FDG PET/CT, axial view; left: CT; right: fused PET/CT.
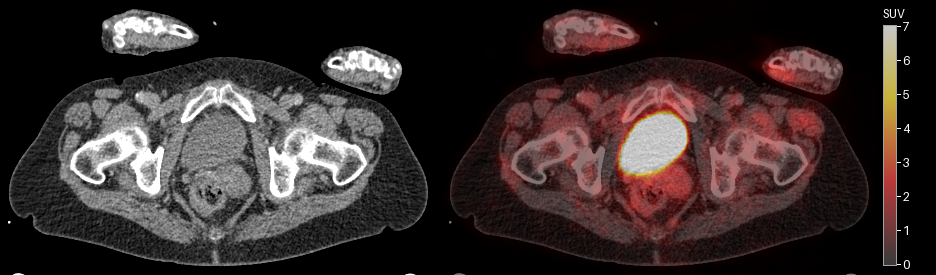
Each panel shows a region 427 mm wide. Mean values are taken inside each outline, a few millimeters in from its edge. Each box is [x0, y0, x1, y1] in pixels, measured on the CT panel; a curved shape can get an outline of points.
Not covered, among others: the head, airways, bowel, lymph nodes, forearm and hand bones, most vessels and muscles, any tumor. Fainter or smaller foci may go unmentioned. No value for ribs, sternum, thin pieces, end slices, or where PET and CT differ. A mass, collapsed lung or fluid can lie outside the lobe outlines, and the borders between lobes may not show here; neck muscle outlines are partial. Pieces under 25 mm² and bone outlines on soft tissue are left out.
Pelvic level.
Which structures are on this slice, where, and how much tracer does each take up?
Outlined structures:
- Urinary bladder: [190, 111, 245, 164]; peak above SUV 7, the top of the scale
- Left femoral artery: [293, 94, 301, 104]
- Right femoral artery: [136, 92, 146, 102]
- Left femoral vein: [279, 94, 292, 107]
- Right femoral vein: [145, 94, 157, 104]
- Left gluteus maximus: outline 353,186 360,186 360,195 346,207 263,238 239,238 242,223 262,212 307,197 346,191; SUVmean 0.5
- Right gluteus maximus: outline 75,185 118,192 157,206 183,220 191,228 191,239 173,241 131,219 92,207 76,193; SUVmean 0.5
- Left iliopsoas: [301, 105, 337, 135]; SUVmean 1.5
- Right iliopsoas: [105, 103, 137, 124]; SUVmean 0.9
- Left acetabulum and ischium: [269, 146, 298, 198]; SUVmean 1.0
- Left pubic bone: [219, 85, 255, 122]; SUVmean 1.5
- Right acetabulum and ischium: [132, 146, 163, 193]; SUVmean 0.9
- Right pubic bone: [181, 86, 215, 122]; SUVmean 1.3
- Coccyx or lowest sacrum: [212, 231, 220, 239]
- Left femur: [284, 128, 366, 184]; SUVmean 0.8
- Right femur: [70, 125, 147, 183]; SUVmean 0.7